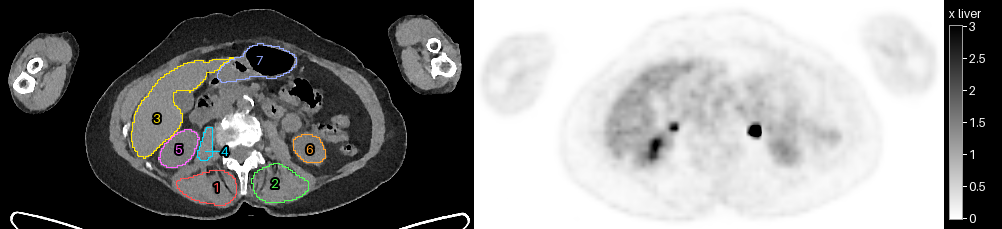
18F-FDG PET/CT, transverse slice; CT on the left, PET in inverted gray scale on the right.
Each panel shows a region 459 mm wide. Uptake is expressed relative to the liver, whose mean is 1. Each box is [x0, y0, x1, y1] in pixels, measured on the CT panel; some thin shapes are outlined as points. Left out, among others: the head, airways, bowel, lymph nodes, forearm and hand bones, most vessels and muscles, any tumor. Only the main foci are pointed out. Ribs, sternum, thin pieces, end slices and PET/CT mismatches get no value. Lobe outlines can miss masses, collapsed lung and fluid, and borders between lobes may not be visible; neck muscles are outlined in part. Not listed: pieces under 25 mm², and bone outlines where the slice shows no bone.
Abdominal level.
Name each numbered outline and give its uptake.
1: right deep back muscles, mean uptake 0.2 times the liver's
2: left deep back muscles, mean uptake 0.2 times the liver's
3: liver, here 1.0 times the whole liver's mean
4: right psoas, mean uptake 0.2 times the liver's
5: right kidney, mean uptake 1.7 times the liver's
6: left kidney, mean uptake 1.1 times the liver's
7: stomach, mean uptake 0.3 times the liver's
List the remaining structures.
Gallbladder: [174, 91, 193, 112]; mean uptake 0.5 times the liver's
Pancreas: [221, 88, 234, 96]
Aorta: [237, 96, 253, 110]
Inferior vena cava: [215, 103, 231, 116]
Left psoas: [263, 121, 287, 156]
Vertebrae (parts of two levels): [218, 114, 262, 145] and [252, 149, 265, 165] and [221, 154, 228, 167] and outline 249,157 257,160 257,167 252,168 246,175 246,191 243,194 240,193 240,177 236,171 227,168 226,165 231,159 242,168
Right rib: [123, 126, 127, 136]
On PET there is increased uptake at [175, 138, 187, 158] and [196, 124, 203, 130], in or next to the right kidney (brightest of these: peak over 3 x liver, where the scale ends).
There is also increased uptake at [274, 124, 287, 136] (peak over 3 x liver, where the scale ends).